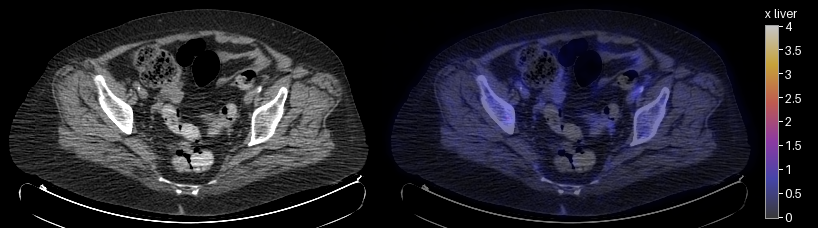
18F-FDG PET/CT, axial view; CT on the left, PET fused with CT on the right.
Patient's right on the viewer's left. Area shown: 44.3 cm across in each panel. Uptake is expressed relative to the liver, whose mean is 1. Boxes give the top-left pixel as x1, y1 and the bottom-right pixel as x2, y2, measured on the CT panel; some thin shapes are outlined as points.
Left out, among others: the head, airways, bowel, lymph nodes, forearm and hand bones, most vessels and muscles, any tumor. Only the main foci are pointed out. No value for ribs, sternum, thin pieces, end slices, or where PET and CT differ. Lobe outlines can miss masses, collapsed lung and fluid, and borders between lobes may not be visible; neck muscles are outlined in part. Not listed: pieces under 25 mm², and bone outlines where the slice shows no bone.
The slice passes through the pelvis.
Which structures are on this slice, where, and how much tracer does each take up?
Anatomy and uptake:
Left external iliac or femoral artery: x1=253 y1=86 x2=261 y2=93
Right external iliac artery: x1=133 y1=82 x2=139 y2=89
Left external iliac or femoral vein: x1=243 y1=91 x2=254 y2=104
Right external iliac vein: x1=139 y1=88 x2=147 y2=99
Left gluteus maximus: outline 322,139 328,142 329,150 313,163 271,174 234,190 216,188 235,169 265,156 310,146; about 0.2 x liver
Right gluteus maximus: outline 62,127 137,158 161,186 150,187 68,150 59,140 59,130; about 0.3 x liver
Left gluteus medius: x1=272 y1=89 x2=328 y2=148; about 0.2 x liver
Right gluteus medius: x1=58 y1=78 x2=102 y2=136; about 0.3 x liver
Left gluteus minimus: outline 297,86 304,90 299,111 283,134 271,142 289,107 291,91; about 0.3 x liver
Right gluteus minimus: outline 79,75 90,80 95,99 112,121 113,127 104,123 81,96; about 0.3 x liver
Left iliopsoas muscle: outline 290,73 293,78 289,84 283,86 266,103 255,104 258,96 279,78; about 0.3 x liver
Right iliopsoas muscle: outline 95,65 132,90 135,94 134,101 128,104 115,95 95,71; about 0.4 x liver
Left iliac bone and acetabulum: x1=249 y1=88 x2=287 y2=145; about 0.5 x liver
Right iliac bone: x1=94 y1=75 x2=132 y2=133; about 0.7 x liver
Sacrum: x1=175 y1=184 x2=198 y2=193 and x1=159 y1=178 x2=171 y2=185